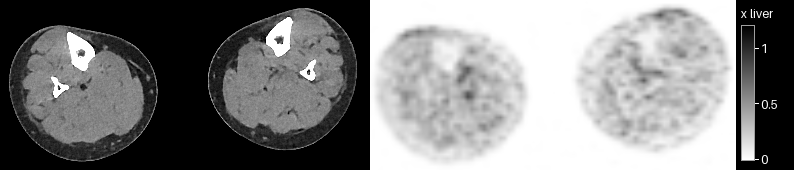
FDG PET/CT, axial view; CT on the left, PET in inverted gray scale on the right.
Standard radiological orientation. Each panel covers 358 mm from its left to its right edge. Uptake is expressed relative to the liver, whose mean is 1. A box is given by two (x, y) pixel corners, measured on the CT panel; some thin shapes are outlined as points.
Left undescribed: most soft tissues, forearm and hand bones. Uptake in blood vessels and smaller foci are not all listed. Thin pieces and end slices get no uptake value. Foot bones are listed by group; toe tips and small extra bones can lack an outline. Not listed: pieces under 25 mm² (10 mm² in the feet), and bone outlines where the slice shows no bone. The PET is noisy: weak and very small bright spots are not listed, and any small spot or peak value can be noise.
Lower legs.
Left fibula at (301, 60)-(315, 80). Right fibula at (52, 77)-(68, 97). Left tibia, (267, 17)-(292, 57), mean uptake 0.1 times the liver's. The right tibia is at (67, 32)-(94, 71), mean uptake 0.1 times the liver's.